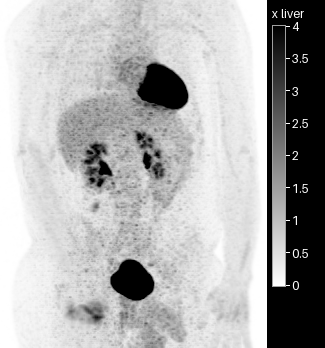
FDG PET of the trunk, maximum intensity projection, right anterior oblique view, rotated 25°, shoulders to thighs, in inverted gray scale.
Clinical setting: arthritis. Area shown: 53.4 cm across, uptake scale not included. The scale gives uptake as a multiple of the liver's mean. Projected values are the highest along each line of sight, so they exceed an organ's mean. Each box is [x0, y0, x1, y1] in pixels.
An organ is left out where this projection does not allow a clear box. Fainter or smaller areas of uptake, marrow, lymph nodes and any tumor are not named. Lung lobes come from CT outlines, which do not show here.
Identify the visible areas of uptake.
| Structure | Location | Uptake |
|---|---|---|
| heart | [111, 54, 190, 118] | peak above 4 times the liver's mean, the top of the scale |
| liver | [57, 93, 173, 178] | projected value about 1.4 x the liver's mean |
| left kidney | [125, 124, 171, 186] | peak above 4 times the liver's mean, the top of the scale |
| right kidney | [76, 137, 118, 196] | peak above 4 times the liver's mean, the top of the scale |
| urinary bladder | [108, 258, 156, 302] | peak above 4 times the liver's mean, the top of the scale |
A focus of increased uptake lies in or next to an arm or hand, at [82, 305, 104, 323]; peak uptake 3.8 times the liver's mean.